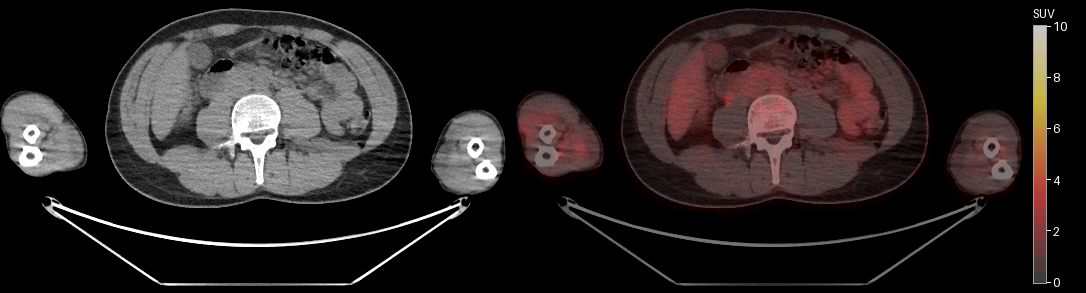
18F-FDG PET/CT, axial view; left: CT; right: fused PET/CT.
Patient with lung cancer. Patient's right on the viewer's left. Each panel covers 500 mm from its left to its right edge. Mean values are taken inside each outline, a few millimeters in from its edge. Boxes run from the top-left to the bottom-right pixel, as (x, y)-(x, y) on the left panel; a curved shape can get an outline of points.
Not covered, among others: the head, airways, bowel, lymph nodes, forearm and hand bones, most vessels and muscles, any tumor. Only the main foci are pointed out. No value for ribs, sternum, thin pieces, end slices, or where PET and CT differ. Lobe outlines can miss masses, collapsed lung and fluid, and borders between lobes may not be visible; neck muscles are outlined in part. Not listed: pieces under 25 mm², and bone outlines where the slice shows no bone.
Abdomen.
Gallbladder, (186, 43)-(211, 68), SUVmean 1.1. Liver (151, 46)-(190, 139): SUVmean 1.7. Aorta: (252, 77)-(268, 90). Left deep back muscles (266, 146)-(336, 192): SUVmean 0.6. Right deep back muscles, (182, 154)-(253, 195), SUVmean 0.6. Left psoas (278, 89)-(318, 134): SUVmean 0.6. Right psoas, (197, 96)-(231, 140), SUVmean 0.6. Vertebra, (219, 95)-(279, 183), SUVmean 1.7.